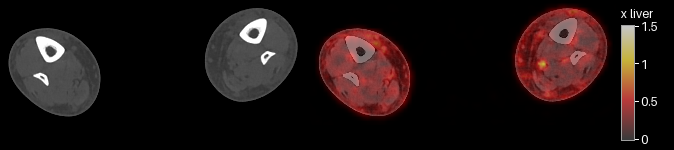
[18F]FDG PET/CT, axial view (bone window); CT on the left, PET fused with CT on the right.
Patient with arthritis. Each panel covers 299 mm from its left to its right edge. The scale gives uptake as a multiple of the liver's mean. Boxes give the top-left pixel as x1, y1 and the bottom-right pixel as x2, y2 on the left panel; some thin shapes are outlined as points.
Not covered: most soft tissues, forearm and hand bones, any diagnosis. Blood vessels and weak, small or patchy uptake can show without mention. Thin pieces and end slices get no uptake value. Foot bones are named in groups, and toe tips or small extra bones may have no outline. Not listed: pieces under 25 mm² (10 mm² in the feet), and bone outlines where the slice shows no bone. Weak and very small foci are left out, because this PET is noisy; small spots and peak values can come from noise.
Lower legs.
Anatomy and uptake:
Left fibula: x1=262 y1=50 x2=274 y2=64
Right fibula: x1=33 y1=71 x2=49 y2=85
Left tibia: x1=240 y1=17 x2=267 y2=44; mean uptake 0.1 times the liver's
Right tibia: x1=36 y1=36 x2=64 y2=62; mean uptake 0.1 times the liver's